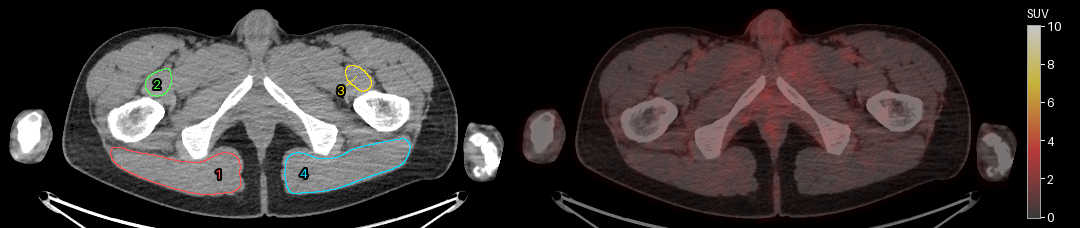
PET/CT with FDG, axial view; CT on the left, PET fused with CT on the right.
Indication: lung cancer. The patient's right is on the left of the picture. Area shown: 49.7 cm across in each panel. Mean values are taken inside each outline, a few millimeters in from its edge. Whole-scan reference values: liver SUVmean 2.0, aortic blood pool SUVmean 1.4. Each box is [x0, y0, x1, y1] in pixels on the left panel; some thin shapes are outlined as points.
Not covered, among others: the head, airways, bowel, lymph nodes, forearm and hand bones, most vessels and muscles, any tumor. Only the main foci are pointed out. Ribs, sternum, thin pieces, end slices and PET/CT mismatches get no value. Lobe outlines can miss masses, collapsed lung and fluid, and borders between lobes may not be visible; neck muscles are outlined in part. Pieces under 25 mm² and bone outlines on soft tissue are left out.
Pelvis.
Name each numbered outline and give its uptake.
1: right gluteus maximus, mean SUV 0.6
2: right iliopsoas muscle, mean SUV 0.6
3: left iliopsoas muscle, mean SUV 0.6
4: left gluteus maximus, mean SUV 0.5
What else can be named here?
Left ischium and pubis: outline 265,75 304,113 336,128 335,141 326,154 314,150 304,126 269,93 263,83; mean SUV 0.9
Right ischium and pubis: outline 248,76 251,78 250,87 215,121 205,154 193,158 183,143 182,131 212,117; mean SUV 0.8
Left femur: [353, 91, 410, 131]; mean SUV 0.5
Right femur: [107, 98, 164, 142]; mean SUV 0.5